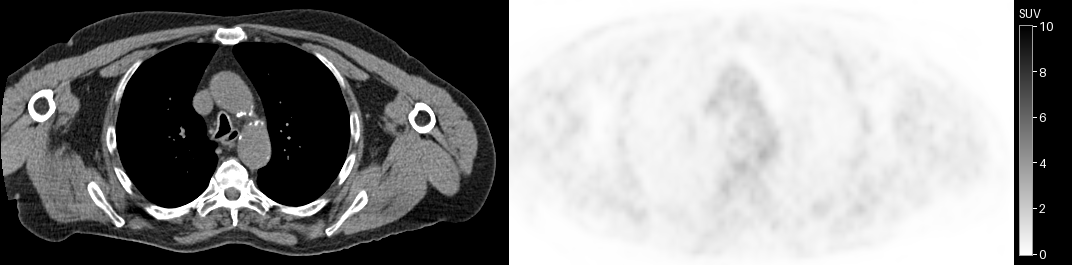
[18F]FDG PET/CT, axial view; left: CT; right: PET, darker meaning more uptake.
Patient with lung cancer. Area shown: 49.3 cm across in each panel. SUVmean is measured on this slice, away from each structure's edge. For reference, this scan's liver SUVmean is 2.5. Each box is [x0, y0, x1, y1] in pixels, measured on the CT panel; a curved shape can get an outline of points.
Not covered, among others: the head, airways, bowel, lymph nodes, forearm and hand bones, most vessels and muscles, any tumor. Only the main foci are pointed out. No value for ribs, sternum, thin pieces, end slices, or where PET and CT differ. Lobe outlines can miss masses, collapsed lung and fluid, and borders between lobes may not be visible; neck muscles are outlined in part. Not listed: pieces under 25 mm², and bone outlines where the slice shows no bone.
Chest.
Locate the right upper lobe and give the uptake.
At [117, 44, 216, 206]; SUVmean about 0.5, well below the liver.
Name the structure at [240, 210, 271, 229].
Left deep back muscles, SUVmean about 0.9.
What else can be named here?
Left upper lobe: [234, 42, 350, 180]; SUVmean about 0.5, well below the liver
Right deep back muscles: [195, 209, 230, 229]; SUVmean about 1.1
Left ribs: [317, 55, 344, 84] and [351, 113, 359, 141] and [338, 155, 353, 183] and [248, 181, 275, 207] and [277, 199, 327, 215]
Right ribs: [115, 62, 139, 100] and [107, 127, 116, 152] and [115, 169, 131, 194] and outline 211,179 216,186 215,193 197,207 166,218 155,217 147,211 152,205 161,209 182,207 200,196 208,188
Sternum: [215, 28, 245, 43]
Vertebrae (parts of two levels): [215, 159, 248, 184] and outline 221,185 228,185 222,190 223,197 228,201 236,201 240,197 241,190 237,185 243,185 245,194 257,199 267,211 260,214 245,204 220,204 201,215 198,209 220,192 and [231, 209, 236, 225]; SUVmean about 1.8
Left humerus: [409, 102, 434, 132]; SUVmean about 0.7
Left lower lobe: [258, 170, 331, 204]; SUVmean about 0.7, well below the liver
Right humerus: [28, 89, 54, 121]; SUVmean about 0.8
Right scapula: outline 91,181 98,186 112,210 122,219 122,224 117,225 94,201 88,190; SUVmean about 1.0
Left scapula: outline 361,190 366,193 365,204 328,234 326,230 340,219
Aorta: [211, 72, 251, 114] and [237, 124, 271, 169]; SUVmean about 1.8, below the liver